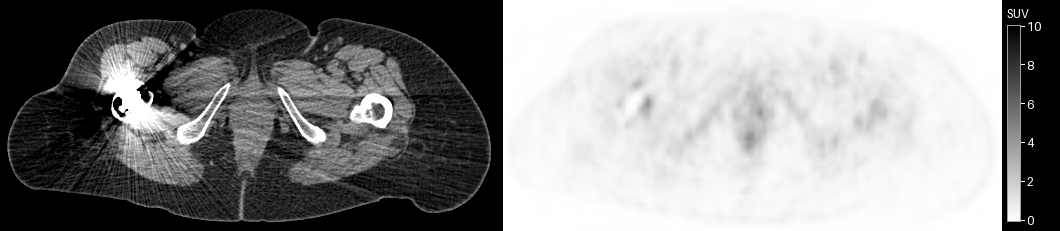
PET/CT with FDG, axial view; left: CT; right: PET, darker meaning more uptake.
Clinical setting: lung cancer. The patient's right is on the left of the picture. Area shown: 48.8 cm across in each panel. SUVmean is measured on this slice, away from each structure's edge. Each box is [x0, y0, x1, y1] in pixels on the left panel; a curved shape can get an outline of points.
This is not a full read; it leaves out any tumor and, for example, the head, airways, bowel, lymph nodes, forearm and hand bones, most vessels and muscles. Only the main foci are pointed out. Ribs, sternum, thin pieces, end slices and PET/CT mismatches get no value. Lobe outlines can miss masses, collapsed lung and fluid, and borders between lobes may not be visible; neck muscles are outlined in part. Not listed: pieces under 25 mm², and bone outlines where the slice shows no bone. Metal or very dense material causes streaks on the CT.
Pelvic level.
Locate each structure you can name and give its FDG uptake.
| Structure | Location | Uptake |
|---|---|---|
| left gluteus maximus | [291, 135, 395, 183] | mean SUV 0.7 |
| right gluteus maximus | [113, 134, 201, 183] | mean SUV 0.7 |
| left ischiopubic ramus and ischium | outline 277,87 286,92 308,123 323,130 323,142 313,143 302,136 276,93 | mean SUV 1.4 |
| right ischiopubic ramus and ischium | outline 225,84 229,84 229,89 213,112 203,136 193,142 179,142 177,129 195,120 | mean SUV 1.8 |
| left femur | [350, 93, 392, 127] | mean SUV 1.8 |
| right femur | [113, 81, 152, 124] | mean SUV 1.1 |